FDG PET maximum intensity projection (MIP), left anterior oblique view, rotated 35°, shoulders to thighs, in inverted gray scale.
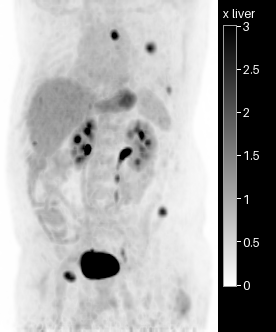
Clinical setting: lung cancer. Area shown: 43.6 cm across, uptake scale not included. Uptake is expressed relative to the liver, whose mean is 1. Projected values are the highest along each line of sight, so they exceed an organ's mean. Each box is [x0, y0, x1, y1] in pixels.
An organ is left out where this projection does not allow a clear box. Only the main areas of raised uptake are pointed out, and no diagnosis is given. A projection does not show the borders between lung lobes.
| Structure | Location | Uptake |
|---|---|---|
| liver | [21, 76, 109, 160] | projected value about 1.1 x the liver's mean |
| spleen | [128, 84, 172, 132] | projected value about 0.8 x the liver's mean |
| right kidney | [66, 116, 99, 172] | peak above 3 times the liver's mean, the top of the scale |
| left kidney | [118, 119, 158, 175] | peak above 3 times the liver's mean, the top of the scale |
| urinary bladder | [77, 249, 121, 280] | peak above 3 times the liver's mean, the top of the scale |
There is a focus of increased uptake in the chest, right of the midline (peak above 3 times the liver's mean, the top of the scale), at [109, 29, 120, 40]. Focal uptake in the left lung field, in or next to the left lower lobe, at [145, 41, 155, 52]: peak uptake 2.9 times the liver's mean. There is a focus of increased uptake over the left hip bone (peak uptake 2.7 times the liver's mean), at [159, 209, 166, 215].
Further increased uptake at [63, 271, 76, 282] and [90, 249, 94, 251] (highest among them: peak above 3 times the liver's mean, the top of the scale) lies outside the named organs, though on this projection it may overlap them.